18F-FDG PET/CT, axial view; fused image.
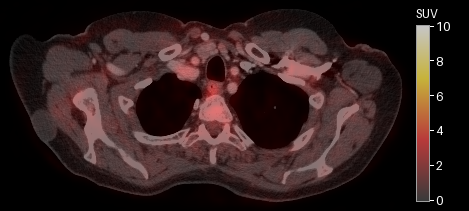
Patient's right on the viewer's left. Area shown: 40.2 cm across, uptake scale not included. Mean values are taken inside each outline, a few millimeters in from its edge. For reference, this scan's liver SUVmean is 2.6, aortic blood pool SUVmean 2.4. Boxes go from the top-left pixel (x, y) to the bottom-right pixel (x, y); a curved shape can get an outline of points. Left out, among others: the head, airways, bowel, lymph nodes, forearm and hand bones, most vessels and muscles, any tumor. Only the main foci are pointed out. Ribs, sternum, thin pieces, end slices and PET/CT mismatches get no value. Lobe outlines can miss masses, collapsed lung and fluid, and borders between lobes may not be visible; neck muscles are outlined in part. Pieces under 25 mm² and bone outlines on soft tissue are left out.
Level of the thoracic inlet.
Left upper lobe, (230, 73) to (306, 148), SUVmean about 0.5, well below the liver. The right upper lobe is at (136, 75) to (199, 134), SUVmean about 0.5, well below the liver. Left thyroid lobe at (218, 45) to (226, 55). Right thyroid lobe at (196, 42) to (213, 61). Left deep back muscles, (218, 144) to (243, 165), SUVmean about 0.9. Right deep back muscles, (180, 141) to (208, 163), SUVmean about 1.0. Left clavicle (245, 43) to (269, 63): SUVmean about 0.9. The right clavicle is at (159, 44) to (181, 60). Left scapula: outline (354, 104) (358, 106) (357, 110) (343, 122) (337, 140) (325, 157) (331, 170) (319, 176) (309, 168) (284, 177) (286, 171) (307, 166) (319, 158) (335, 135) (337, 113) (341, 108). The right scapula is at outline (85, 88) (93, 89) (96, 94) (106, 134) (118, 148) (142, 165) (145, 176) (127, 163) (118, 150) (98, 140) (93, 147) (95, 162) (85, 157) (87, 117) (73, 102) (74, 95), SUVmean about 1.2. The vertebrae (parts of two levels) are at (200, 95) to (231, 120) and outline (201, 125) (212, 140) (216, 140) (224, 127) (228, 126) (229, 132) (237, 136) (245, 148) (240, 149) (225, 140) (209, 142) (203, 137) (184, 146) (186, 136) (197, 132) and (210, 148) to (215, 163), SUVmean about 2.4. Right ribs at (135, 80) to (151, 88) and (120, 96) to (132, 112) and (136, 130) to (188, 143). Left ribs at (280, 76) to (303, 85) and (309, 93) to (322, 108) and (234, 125) to (252, 144) and (290, 130) to (311, 149).